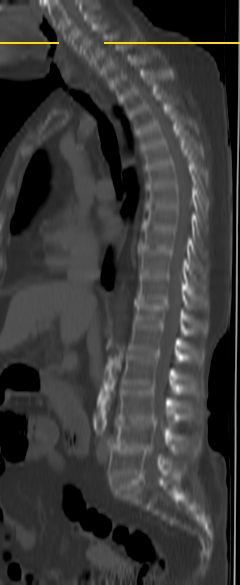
Sagittal CT along the spine; the yellow line, broken over the vertebra, marks the level of the next picture.
The slice is at C4.
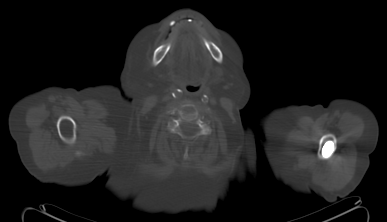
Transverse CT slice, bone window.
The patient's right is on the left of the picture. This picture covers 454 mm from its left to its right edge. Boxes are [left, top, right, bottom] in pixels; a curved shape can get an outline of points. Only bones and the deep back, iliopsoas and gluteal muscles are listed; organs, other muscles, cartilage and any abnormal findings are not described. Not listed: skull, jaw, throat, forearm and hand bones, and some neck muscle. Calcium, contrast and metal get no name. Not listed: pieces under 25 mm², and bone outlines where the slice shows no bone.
[{"structure": "C4", "location": "[168, 104, 198, 120]"}, {"structure": "part of C5", "location": "[167, 116, 186, 137] and [189, 118, 210, 137]"}, {"structure": "part of C6", "location": "[184, 148, 187, 158]"}, {"structure": "left humerus", "location": "[319, 133, 336, 159]"}, {"structure": "right humerus", "location": "[56, 115, 75, 143]"}, {"structure": "left paraspinal muscles (part)", "location": "[191, 145, 204, 162]"}, {"structure": "right paraspinal muscles (part)", "location": "[165, 149, 173, 158]"}]